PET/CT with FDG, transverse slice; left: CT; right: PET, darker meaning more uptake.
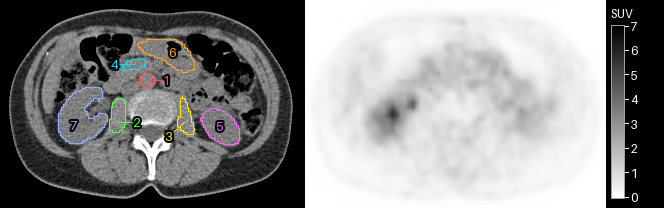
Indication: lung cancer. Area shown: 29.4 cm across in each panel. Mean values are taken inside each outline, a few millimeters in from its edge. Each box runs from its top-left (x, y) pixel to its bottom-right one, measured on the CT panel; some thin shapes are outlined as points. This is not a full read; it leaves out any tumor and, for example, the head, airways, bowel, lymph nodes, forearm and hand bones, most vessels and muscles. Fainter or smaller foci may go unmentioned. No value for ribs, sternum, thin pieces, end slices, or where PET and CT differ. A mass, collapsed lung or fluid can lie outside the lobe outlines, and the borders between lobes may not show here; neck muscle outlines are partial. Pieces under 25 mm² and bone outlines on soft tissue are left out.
Abdomen.
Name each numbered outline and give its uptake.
1: aorta
2: right psoas, SUVmean 0.9
3: left psoas, SUVmean 0.9
4: pancreas
5: left kidney
6: stomach, SUVmean 1.5
7: right kidney, SUVmean 2.5
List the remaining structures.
Gallbladder: (68, 51) to (74, 60)
Liver: (41, 58) to (62, 112)
Inferior vena cava: (122, 81) to (139, 92)
Left deep back muscles: (158, 142) to (214, 183); SUVmean 0.7
Right deep back muscles: (85, 144) to (144, 181); SUVmean 0.7
Vertebrae (parts of two levels): (132, 136) to (139, 143) and (163, 136) to (170, 144) and outline (162, 138) (168, 147) (157, 153) (154, 158) (153, 178) (148, 178) (148, 158) (145, 151) (135, 147) (135, 144) (138, 139) (144, 139) (151, 148)
Increased uptake in or close to the right kidney lies at (82, 106) to (93, 122); peak SUV 5.7 in this picture.